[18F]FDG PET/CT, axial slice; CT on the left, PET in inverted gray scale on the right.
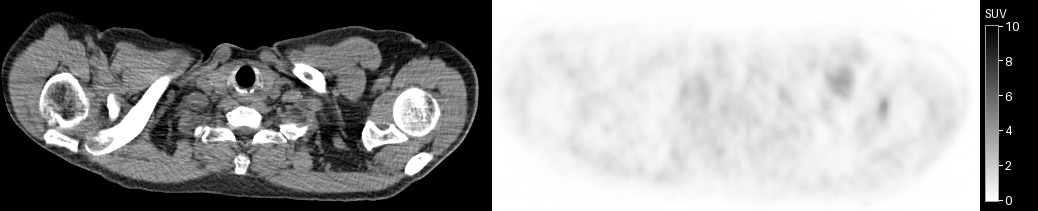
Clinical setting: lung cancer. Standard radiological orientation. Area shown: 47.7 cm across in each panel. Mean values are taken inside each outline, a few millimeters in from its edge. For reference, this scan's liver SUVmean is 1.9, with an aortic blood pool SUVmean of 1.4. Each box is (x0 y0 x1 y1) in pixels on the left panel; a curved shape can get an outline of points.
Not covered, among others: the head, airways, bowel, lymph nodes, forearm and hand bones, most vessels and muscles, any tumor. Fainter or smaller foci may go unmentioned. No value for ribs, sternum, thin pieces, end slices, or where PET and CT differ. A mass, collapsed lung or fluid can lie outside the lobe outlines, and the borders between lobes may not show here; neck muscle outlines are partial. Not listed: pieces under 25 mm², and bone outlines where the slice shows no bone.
Level of the thoracic inlet.
Left thyroid lobe: (263 74 272 86). The right thyroid lobe is at (218 76 226 93). Left deep back muscles, (251 145 283 173), SUVmean 1.0. Right deep back muscles (203 144 234 167): SUVmean 1.3. Left clavicle, (293 63 325 93), SUVmean 0.9. Right clavicle outline 165,75 172,77 145,123 132,138 99,154 87,149 89,133 119,124 149,88: SUVmean 0.7. Left humerus, (393 88 440 136), SUVmean 0.6. The right humerus is at (39 73 88 130), SUVmean 0.5. The left scapula is at (363 119 409 149) and (405 153 430 174), SUVmean 0.9. The right scapula is at (45 127 76 151) and (108 95 119 127), SUVmean 0.6. The vertebrae (parts of two levels) are at (226 107 260 126) and (203 127 234 141) and (254 130 285 143) and (235 156 248 173), SUVmean 1.4. Right rib: (195 126 206 134). Left rib at (279 124 307 138).
Focal uptake in the left arm or shoulder, at (387 100 394 114): peak SUV 3.8 in this picture. There is a focus of increased uptake at the level of the lower neck, 10 cm left of the midline (peak SUV 3.5 in this picture), at (338 70 357 95).